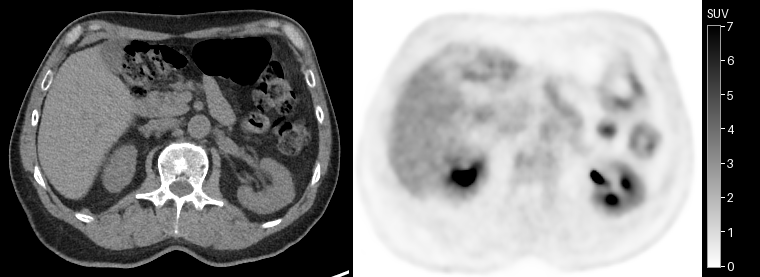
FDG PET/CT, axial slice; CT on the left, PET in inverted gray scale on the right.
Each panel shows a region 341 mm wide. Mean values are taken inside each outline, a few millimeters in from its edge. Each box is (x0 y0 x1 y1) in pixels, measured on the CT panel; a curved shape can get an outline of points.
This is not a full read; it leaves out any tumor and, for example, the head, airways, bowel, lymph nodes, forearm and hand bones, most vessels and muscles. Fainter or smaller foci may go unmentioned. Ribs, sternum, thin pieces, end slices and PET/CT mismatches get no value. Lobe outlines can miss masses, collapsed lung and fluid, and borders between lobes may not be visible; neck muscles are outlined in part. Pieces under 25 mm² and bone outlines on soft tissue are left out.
Abdomen.
[{"structure": "gallbladder", "location": "(101 39 126 72)", "uptake": "SUVmean 1.6, below the liver"}, {"structure": "left kidney", "location": "(238 159 294 213)", "uptake": "SUVmean 4.1, above the liver"}, {"structure": "right kidney", "location": "(102 145 137 192)", "uptake": "above SUV 7, the top of the scale"}, {"structure": "liver", "location": "(38 45 137 199)", "uptake": "SUVmean 2.5"}, {"structure": "pancreas", "location": "(153 83 188 115)", "uptake": "SUVmean 1.6, below the liver"}, {"structure": "aorta", "location": "(187 114 211 138)", "uptake": "SUVmean 2.2, similar to the liver"}, {"structure": "inferior vena cava", "location": "(150 117 174 129)"}, {"structure": "left deep back muscles", "location": "(183 207 253 247)", "uptake": "SUVmean 0.7"}, {"structure": "right deep back muscles", "location": "(93 205 172 246)", "uptake": "SUVmean 0.6"}, {"structure": "left psoas", "location": "(207 157 217 192)"}, {"structure": "right psoas", "location": "(145 162 155 188)"}, {"structure": "vertebra", "location": "(137 144 222 210)", "uptake": "SUVmean 1.8"}, {"structure": "right ribs", "location": "(41 72 51 89) and (32 110 37 124) and (35 168 43 186) and (76 214 91 221)"}, {"structure": "left ribs", "location": "(306 71 315 86) and (316 107 323 121) and (312 165 319 183) and (263 220 279 227)"}]
On PET there is increased uptake at (237 170 255 186), (246 192 267 208) and (267 172 282 196), in or next to the left kidney (brightest of these: peak above SUV 7, the top of the scale). Increased uptake in or close to the right kidney lies at (92 161 129 189); peak above SUV 7, the top of the scale.
There is also increased uptake at (249 126 260 134) (peak SUV 5.3 in this picture), outside the named organs.